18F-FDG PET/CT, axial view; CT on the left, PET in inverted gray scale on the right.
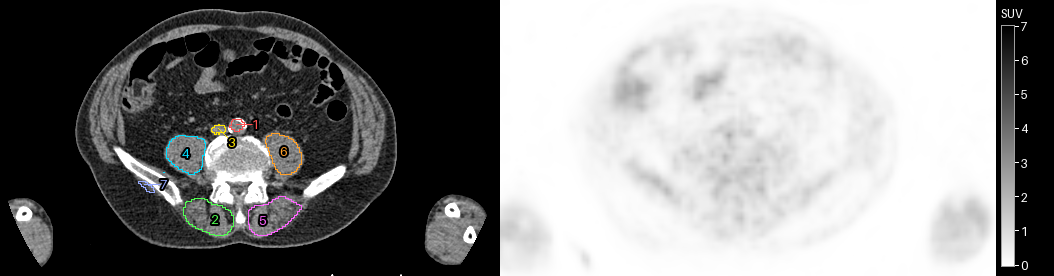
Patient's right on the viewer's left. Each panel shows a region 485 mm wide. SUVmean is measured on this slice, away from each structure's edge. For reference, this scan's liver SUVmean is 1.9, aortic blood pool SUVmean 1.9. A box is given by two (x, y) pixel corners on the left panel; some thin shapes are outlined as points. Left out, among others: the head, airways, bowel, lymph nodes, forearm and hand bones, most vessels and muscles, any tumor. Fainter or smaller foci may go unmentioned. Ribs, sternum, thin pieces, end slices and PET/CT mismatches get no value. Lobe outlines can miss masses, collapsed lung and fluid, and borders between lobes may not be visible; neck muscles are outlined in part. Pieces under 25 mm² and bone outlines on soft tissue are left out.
Lower abdomen, at the iliac crests.
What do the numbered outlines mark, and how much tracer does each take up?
1: aorta
2: right deep back muscles, SUVmean 0.7
3: inferior vena cava
4: right psoas, SUVmean 0.8
5: left deep back muscles, SUVmean 0.7
6: left psoas, SUVmean 0.8
7: right gluteus medius
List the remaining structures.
Left ilium: outline (339, 165) (345, 165) (342, 177) (313, 197) (307, 200) (303, 198) (303, 192) (312, 181); SUVmean 0.9
Right ilium: outline (114, 147) (173, 182) (179, 190) (181, 203) (172, 206) (153, 184) (125, 166); SUVmean 1.3
Vertebrae (parts of two levels): (248, 138)-(259, 144) and (211, 170)-(267, 201) and (220, 192)-(231, 201) and (246, 192)-(257, 201) and (235, 212)-(244, 221); SUVmean 1.5